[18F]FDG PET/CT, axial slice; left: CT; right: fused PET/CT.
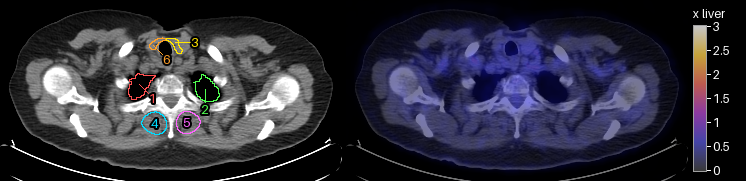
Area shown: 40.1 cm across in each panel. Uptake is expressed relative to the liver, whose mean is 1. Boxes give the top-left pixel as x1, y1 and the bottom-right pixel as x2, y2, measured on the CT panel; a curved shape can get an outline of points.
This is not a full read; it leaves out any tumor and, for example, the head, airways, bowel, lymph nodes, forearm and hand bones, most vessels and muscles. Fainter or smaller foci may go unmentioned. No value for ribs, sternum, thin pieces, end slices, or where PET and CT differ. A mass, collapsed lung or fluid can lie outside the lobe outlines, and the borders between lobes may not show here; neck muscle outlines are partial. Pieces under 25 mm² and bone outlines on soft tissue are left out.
The slice passes through the thoracic inlet.
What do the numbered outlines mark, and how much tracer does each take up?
1: right upper lobe
2: left upper lobe
3: left thyroid lobe
4: right deep back muscles, mean uptake 0.3 times the liver's
5: left deep back muscles, mean uptake 0.3 times the liver's
6: right thyroid lobe
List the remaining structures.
Left clavicle: x1=209 y1=47 x2=222 y2=62
Right clavicle: x1=119 y1=43 x2=131 y2=57
Left humerus: x1=270 y1=76 x2=299 y2=108; mean uptake 0.1 times the liver's
Right humerus: x1=44 y1=66 x2=72 y2=97; mean uptake 0.3 times the liver's
Left scapula: x1=246 y1=92 x2=281 y2=111 and x1=258 y1=119 x2=273 y2=138; mean uptake 0.2 times the liver's
Right scapula: outline 73,86 80,95 90,96 96,101 96,110 91,104 79,106 77,109 80,124 86,134 84,136 77,132 70,121 76,107 71,103 61,103 57,99; mean uptake 0.3 times the liver's
Vertebrae (parts of two levels): x1=157 y1=75 x2=182 y2=93 and outline 182,96 196,110 185,109 177,114 172,122 172,136 169,137 168,117 160,110 144,113 143,109 157,98 172,109; mean uptake 0.6 times the liver's
Right ribs: x1=116 y1=79 x2=128 y2=88 and outline 155,90 155,97 141,108 136,110 123,110 122,107 124,105 143,101
Left ribs: x1=214 y1=77 x2=225 y2=86 and x1=185 y1=90 x2=196 y2=101 and x1=201 y1=100 x2=231 y2=110